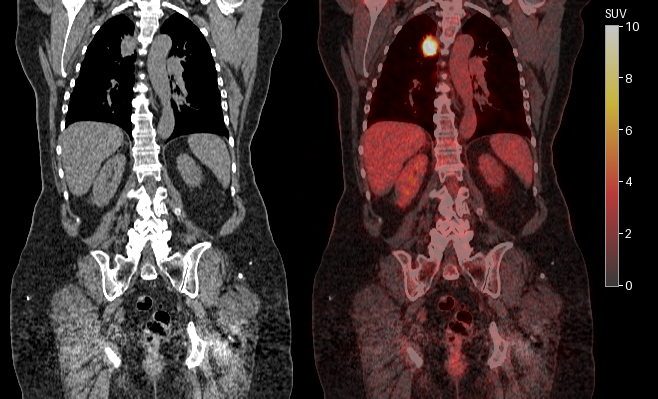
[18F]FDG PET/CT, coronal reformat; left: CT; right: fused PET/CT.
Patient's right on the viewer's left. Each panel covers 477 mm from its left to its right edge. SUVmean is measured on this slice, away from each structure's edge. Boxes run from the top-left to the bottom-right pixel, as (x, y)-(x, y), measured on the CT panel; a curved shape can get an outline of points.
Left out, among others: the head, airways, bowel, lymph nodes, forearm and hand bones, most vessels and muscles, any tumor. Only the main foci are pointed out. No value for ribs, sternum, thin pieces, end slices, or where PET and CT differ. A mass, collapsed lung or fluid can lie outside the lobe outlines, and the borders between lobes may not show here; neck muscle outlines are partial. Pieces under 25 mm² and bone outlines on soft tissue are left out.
The plane lies in the back part of the trunk.
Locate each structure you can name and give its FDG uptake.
[{"structure": "left kidney", "location": "(176, 154)-(201, 186)", "uptake": "SUVmean about 2.4"}, {"structure": "right kidney", "location": "(90, 154)-(125, 205)", "uptake": "SUVmean about 3.1"}, {"structure": "liver", "location": "(62, 122)-(123, 196)", "uptake": "SUVmean about 3.0"}, {"structure": "left lower lobe", "location": "(167, 79)-(227, 139)", "uptake": "SUVmean about 0.8"}, {"structure": "right lower lobe", "location": "(65, 64)-(133, 136)", "uptake": "SUVmean about 0.8"}, {"structure": "right middle lobe", "location": "(76, 79)-(86, 81)"}, {"structure": "left upper lobe", "location": "(161, 13)-(216, 83)", "uptake": "SUVmean about 0.6"}, {"structure": "right upper lobe", "location": "(79, 15)-(135, 78)", "uptake": "SUVmean about 0.7"}, {"structure": "spleen", "location": "(187, 133)-(230, 186)", "uptake": "SUVmean about 2.5"}, {"structure": "aorta", "location": "(147, 36)-(174, 138)", "uptake": "SUVmean about 2.3"}, {"structure": "pulmonary artery", "location": "(168, 58)-(179, 72)"}, {"structure": "right deep back muscles", "location": "(118, 208)-(136, 239)"}, {"structure": "left gluteus maximus", "location": "(220, 288)-(254, 338) and (224, 369)-(243, 398)", "uptake": "SUVmean about 0.8"}, {"structure": "right gluteus maximus", "location": "(49, 283)-(98, 398)", "uptake": "SUVmean about 0.8"}, {"structure": "left gluteus medius", "location": "(199, 247)-(228, 304)", "uptake": "SUVmean about 0.9"}, {"structure": "right gluteus medius", "location": "(78, 255)-(101, 297)", "uptake": "SUVmean about 0.8"}, {"structure": "left psoas", "location": "(165, 176)-(169, 183) and (173, 191)-(175, 194)"}, {"structure": "right psoas", "location": "(126, 174)-(132, 188)"}, {"structure": "left ilium", "location": "(181, 242)-(210, 297)", "uptake": "SUVmean about 1.4"}, {"structure": "left hip bone", "location": "(186, 322)-(207, 368)", "uptake": "SUVmean about 1.2"}, {"structure": "right ilium", "location": "(91, 249)-(118, 301)", "uptake": "SUVmean about 1.6"}, {"structure": "right ischium", "location": "(105, 347)-(120, 366)"}, {"structure": "sacrum", "location": "(156, 253)-(186, 291) and (112, 255)-(138, 293) and (140, 264)-(155, 278)", "uptake": "SUVmean about 1.5"}, {"structure": "left humerus", "location": "(221, 0)-(242, 8)", "uptake": "SUVmean about 0.9"}, {"structure": "left scapula", "location": "(215, 0)-(233, 14) and (201, 0)-(210, 3)", "uptake": "SUVmean about 1.3"}, {"structure": "right scapula", "location": "outline (62, 0) (84, 0) (81, 8) (73, 17) (66, 37) (62, 56) (64, 76) (61, 70) (61, 60) (65, 36) (67, 33) (68, 17) (67, 9) (65, 8)", "uptake": "SUVmean about 1.4"}, {"structure": "vertebrae (parts of 15 levels)", "location": "(150, 0)-(153, 3) and (133, 0)-(158, 12) and (139, 13)-(157, 27) and (139, 26)-(154, 40) and (139, 39)-(149, 51) and (138, 96)-(144, 102) and (133, 103)-(150, 117) and (133, 116)-(151, 132) and (133, 135)-(157, 149) and (133, 150)-(160, 169) and (137, 167)-(160, 181) and (128, 185)-(150, 216) and (153, 187)-(166, 214) and (136, 200)-(141, 214) and (161, 202)-(167, 213) and (175, 208)-(179, 214) and (136, 212)-(161, 231) and (128, 219)-(168, 246) and outline (128, 232) (132, 234) (132, 241) (136, 247) (143, 244) (138, 252) (132, 250) (130, 246) (128, 248) (126, 246) (129, 241) and (152, 232)-(169, 252)", "uptake": "SUVmean about 2.0"}, {"structure": "right ribs", "location": "(112, 2)-(132, 14) and (135, 11)-(138, 14) and (93, 26)-(98, 33) and (82, 47)-(85, 53) and (76, 64)-(80, 72) and (70, 79)-(73, 87) and (65, 92)-(68, 98) and (62, 105)-(66, 113) and (60, 122)-(64, 130) and (56, 146)-(59, 153) and (59, 169)-(61, 177) and (64, 191)-(66, 198)"}, {"structure": "left ribs", "location": "(162, 2)-(186, 16) and (200, 28)-(207, 35) and (211, 49)-(214, 55) and (216, 64)-(219, 70) and (217, 79)-(221, 85) and (222, 90)-(225, 96) and (222, 101)-(226, 110) and (224, 116)-(227, 125) and (229, 137)-(233, 145) and (232, 163)-(235, 171) and (231, 187)-(233, 194)"}]
Increased uptake in or close to the right kidney lies at (107, 178)-(111, 181); peak SUV 5.1 in this picture.
A focus of increased uptake lies in the chest, right of the midline, next to the right upper lobe, at (118, 36)-(135, 55); peak over SUV 10, where the scale ends.